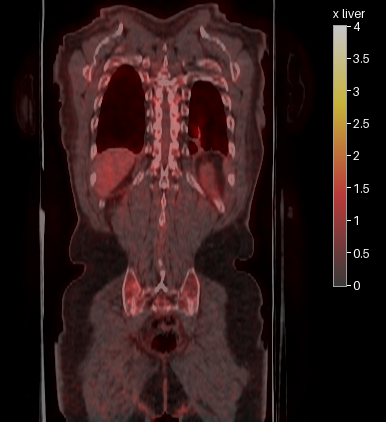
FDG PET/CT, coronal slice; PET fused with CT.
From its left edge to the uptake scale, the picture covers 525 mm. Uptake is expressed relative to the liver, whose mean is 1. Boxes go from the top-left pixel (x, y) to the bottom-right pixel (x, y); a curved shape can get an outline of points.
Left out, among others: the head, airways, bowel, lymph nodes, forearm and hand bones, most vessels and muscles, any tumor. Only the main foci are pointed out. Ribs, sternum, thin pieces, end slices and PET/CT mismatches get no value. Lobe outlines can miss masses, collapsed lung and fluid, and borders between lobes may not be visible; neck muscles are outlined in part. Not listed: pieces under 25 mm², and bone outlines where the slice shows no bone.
The plane lies in the back part of the trunk.
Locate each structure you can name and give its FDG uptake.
Structures:
- Left kidney: (201, 163) to (213, 190)
- Liver: (96, 150) to (133, 196); mean uptake on this slice 1.0 times the whole liver's mean
- Lower lobe of the left lung: (189, 81) to (227, 152); about 0.5 x liver
- Lower lobe of the right lung: (97, 66) to (143, 152); about 0.4 x liver
- Spleen: (224, 166) to (228, 171)
- Left paraspinal muscles: (165, 178) to (210, 287) and (168, 44) to (186, 74); about 0.3 x liver
- Right paraspinal muscles: (115, 181) to (159, 287) and (142, 44) to (162, 71); about 0.4 x liver
- Left gluteus maximus: (175, 278) to (240, 421); about 0.2 x liver
- Right gluteus maximus: (83, 275) to (148, 421); about 0.3 x liver
- Left iliac bone: (181, 269) to (199, 312); about 0.7 x liver
- Right iliac bone: (122, 269) to (140, 312); about 0.9 x liver
- Sacrum: outline (162, 275) (162, 283) (168, 291) (178, 291) (179, 297) (188, 300) (191, 315) (179, 312) (178, 308) (168, 308) (167, 312) (166, 308) (152, 308) (153, 296) (149, 296) (142, 303) (141, 312) (133, 315) (134, 300) (141, 296) (142, 291) (147, 291) (148, 288) (153, 291) (154, 288) (157, 288); about 0.7 x liver
- Left scapula: outline (201, 25) (206, 34) (215, 34) (216, 38) (223, 41) (224, 49) (229, 56) (232, 56) (230, 62) (236, 63) (238, 66) (238, 74) (235, 80) (232, 80) (231, 69) (229, 63) (226, 62) (227, 56) (222, 47) (216, 40) (207, 40) (206, 37) (203, 37)
- Right scapula: outline (119, 25) (121, 25) (121, 33) (116, 33) (112, 40) (108, 40) (104, 46) (99, 47) (89, 80) (83, 74) (83, 69) (86, 66) (92, 65) (98, 44) (101, 44) (105, 38) (110, 38) (113, 31) (118, 30)
- Vertebrae (parts of 11 levels): (163, 44) to (165, 49) and (163, 56) to (166, 68) and (143, 59) to (149, 68) and (157, 69) to (170, 80) and (149, 75) to (184, 93) and (154, 91) to (162, 105) and (168, 94) to (179, 108) and (155, 106) to (161, 124) and (170, 106) to (178, 124) and (154, 122) to (161, 140) and (171, 122) to (177, 140) and (152, 141) to (160, 162) and (169, 144) to (178, 162) and (146, 159) to (156, 174) and (171, 163) to (181, 177) and (159, 166) to (168, 187) and (174, 184) to (177, 190) and (161, 194) to (165, 208) and (159, 213) to (164, 224); about 0.8 x liver
- Right ribs: (104, 56) to (141, 71) and (140, 72) to (148, 80) and (98, 78) to (108, 87) and (146, 91) to (152, 99) and (94, 97) to (101, 108) and (147, 106) to (153, 115) and (92, 119) to (96, 127) and (147, 122) to (152, 133) and (91, 144) to (95, 158) and (146, 144) to (151, 152) and (91, 172) to (94, 183) and (133, 172) to (142, 183) and (100, 200) to (103, 205)
- Left ribs: (196, 59) to (219, 68) and outline (187, 72) (195, 72) (196, 75) (221, 75) (227, 84) (227, 90) (224, 87) (219, 87) (219, 84) (215, 83) (214, 80) (205, 80) (204, 77) (198, 77) (197, 80) (190, 80) (189, 77) (188, 80) (184, 80) (184, 75) and (182, 91) to (189, 99) and (223, 94) to (230, 105) and (180, 106) to (188, 115) and (227, 116) to (233, 130) and (180, 122) to (186, 130) and (229, 141) to (234, 155) and (182, 144) to (188, 155) and (186, 172) to (199, 190) and (229, 175) to (233, 183) and (217, 203) to (224, 212)